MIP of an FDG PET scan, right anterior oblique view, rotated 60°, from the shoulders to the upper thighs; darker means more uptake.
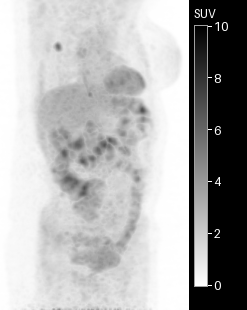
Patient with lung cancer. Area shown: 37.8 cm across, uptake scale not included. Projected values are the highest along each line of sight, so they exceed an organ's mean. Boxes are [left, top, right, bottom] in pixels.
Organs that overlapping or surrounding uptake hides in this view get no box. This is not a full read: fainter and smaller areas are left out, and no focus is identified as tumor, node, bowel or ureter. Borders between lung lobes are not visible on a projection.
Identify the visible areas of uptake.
Heart, [78, 59, 146, 102], peak SUV 4.9 in this picture. The liver is at [34, 79, 135, 142], projected value about SUV 2.9. Left kidney, [78, 113, 108, 171], peak SUV 4.5 in this picture. Right kidney [44, 119, 83, 174]: peak SUV 5.0 in this picture. Urinary bladder [76, 243, 123, 271]: peak SUV 4.2 in this picture.
A focus of increased uptake lies in the lower chest or upper abdomen, left of the midline, at [135, 104, 147, 114]; peak SUV 6.8 in this picture. There is a focus of increased uptake in the right lung field, in or next to the right upper lobe (peak SUV 5.6 in this picture), at [54, 42, 62, 51].
Further areas of uptake project over the abdomen or pelvis at [59, 169, 92, 198], [66, 137, 85, 150], [77, 152, 96, 166], [92, 138, 107, 155], [106, 137, 118, 145] and [106, 143, 113, 151]; brightest of these: peak SUV 6.8 in this picture.